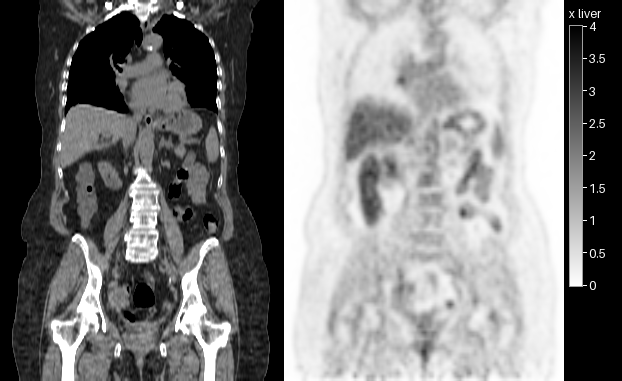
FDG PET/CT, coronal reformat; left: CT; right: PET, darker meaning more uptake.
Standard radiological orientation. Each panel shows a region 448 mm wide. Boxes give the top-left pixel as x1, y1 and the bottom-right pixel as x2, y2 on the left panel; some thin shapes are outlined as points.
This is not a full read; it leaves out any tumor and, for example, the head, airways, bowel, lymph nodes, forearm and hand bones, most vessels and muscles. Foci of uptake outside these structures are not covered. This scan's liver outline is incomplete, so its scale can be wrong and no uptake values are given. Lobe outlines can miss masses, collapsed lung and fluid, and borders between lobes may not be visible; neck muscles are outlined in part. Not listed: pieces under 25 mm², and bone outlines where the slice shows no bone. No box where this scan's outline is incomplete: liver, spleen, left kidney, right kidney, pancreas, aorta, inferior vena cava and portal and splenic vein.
The plane lies in the middle of the trunk.
Left adrenal: x1=159 y1=137 x2=168 y2=149. Lower lobe of the left lung: x1=189 y1=94 x2=217 y2=111. Lower lobe of the right lung: x1=65 y1=78 x2=126 y2=111. Middle lobe of the right lung at x1=84 y1=78 x2=119 y2=96. Upper lobe of the left lung at x1=153 y1=16 x2=216 y2=99. Upper lobe of the right lung: x1=69 y1=12 x2=138 y2=80. The stomach with its contents is at x1=174 y1=109 x2=201 y2=136 and x1=159 y1=128 x2=171 y2=130. Heart muscle: x1=161 y1=81 x2=186 y2=115. The left atrium is at x1=133 y1=75 x2=165 y2=108. Right atrium at x1=129 y1=100 x2=140 y2=111. The left ventricle is at x1=161 y1=87 x2=176 y2=108. Left iliac vein: x1=161 y1=259 x2=175 y2=283. The pulmonary artery is at x1=122 y1=53 x2=161 y2=77. The left gluteus medius is at x1=203 y1=247 x2=232 y2=318. Right gluteus medius at x1=45 y1=244 x2=81 y2=321. Left gluteus minimus at outline 199,278 202,278 207,299 211,303 212,308 215,309 217,318 214,318 212,312 206,308 199,289. Right gluteus minimus: outline 83,275 85,275 85,289 76,308 65,314 64,318 57,318 57,315 70,305. The left iliopsoas muscle is at outline 160,194 164,197 165,205 168,206 176,222 181,237 182,255 186,256 190,250 195,250 196,253 195,261 183,274 180,274 177,262 169,252 163,233. The right psoas muscle is at x1=104 y1=197 x2=127 y2=252. Right iliopsoas muscle: x1=89 y1=244 x2=105 y2=271. The left iliac bone and acetabulum are at outline 210,237 214,237 217,240 217,246 213,246 206,253 195,278 198,293 206,311 192,311 191,314 188,314 187,318 184,319 184,327 186,328 184,333 183,330 175,330 178,315 183,305 182,281 186,272 191,272 195,268 200,258 200,250. The left ischiopubic ramus is at x1=159 y1=344 x2=165 y2=355. The right iliac bone and acetabulum are at outline 74,234 80,234 85,240 90,261 94,262 101,275 98,302 105,322 105,330 102,330 99,324 98,327 99,322 94,318 91,311 80,311 78,308 86,289 89,275 84,253 77,243 73,243 72,237. Right ischiopubic ramus at x1=114 y1=344 x2=121 y2=355. Sacrum at x1=125 y1=250 x2=156 y2=261. Left clavicle at x1=177 y1=3 x2=182 y2=8. Right clavicle at x1=106 y1=3 x2=111 y2=8. Left femur at x1=182 y1=309 x2=229 y2=380. Right femur at x1=51 y1=309 x2=97 y2=380. Vertebrae (parts of five levels) at x1=129 y1=0 x2=132 y2=2 and x1=135 y1=3 x2=150 y2=18 and x1=133 y1=172 x2=154 y2=186 and x1=131 y1=190 x2=159 y2=208 and x1=130 y1=212 x2=156 y2=227 and x1=125 y1=231 x2=157 y2=249. Right ribs: outline 122,3 127,3 129,8 119,8 116,12 116,15 113,15 112,18 108,18 107,21 105,21 106,16 109,15 109,12 112,12 113,9 118,9 119,6 122,5 and x1=86 y1=28 x2=93 y2=33 and x1=73 y1=44 x2=77 y2=49 and x1=67 y1=59 x2=70 y2=65 and x1=64 y1=72 x2=67 y2=77 and x1=62 y1=84 x2=66 y2=90 and x1=62 y1=97 x2=65 y2=105 and x1=61 y1=119 x2=64 y2=130 and x1=57 y1=144 x2=59 y2=149 and x1=59 y1=169 x2=61 y2=177. Left ribs: x1=174 y1=12 x2=184 y2=18 and x1=194 y1=25 x2=202 y2=30 and x1=210 y1=41 x2=213 y2=46 and x1=215 y1=53 x2=218 y2=61 and x1=217 y1=69 x2=221 y2=74 and x1=217 y1=81 x2=220 y2=90 and x1=216 y1=97 x2=220 y2=108 and x1=218 y1=122 x2=221 y2=133 and x1=221 y1=147 x2=223 y2=155 and x1=218 y1=178 x2=221 y2=186.